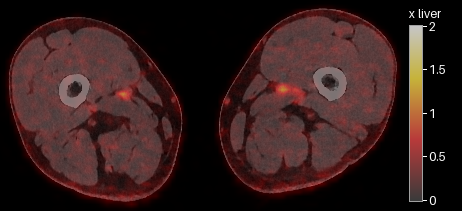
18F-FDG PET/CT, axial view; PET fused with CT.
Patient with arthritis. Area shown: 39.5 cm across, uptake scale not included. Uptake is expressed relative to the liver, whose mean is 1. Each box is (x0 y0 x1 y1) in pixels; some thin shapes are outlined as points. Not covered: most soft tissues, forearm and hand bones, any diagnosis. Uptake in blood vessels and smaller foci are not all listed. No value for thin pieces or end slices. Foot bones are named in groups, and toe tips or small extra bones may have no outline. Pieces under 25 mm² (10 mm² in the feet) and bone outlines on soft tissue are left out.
Thigh level.
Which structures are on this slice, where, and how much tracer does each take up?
The left femur is at (314 65 348 100), mean uptake 0.1 times the liver's. The right femur is at (59 72 90 106), mean uptake 0.1 times the liver's.